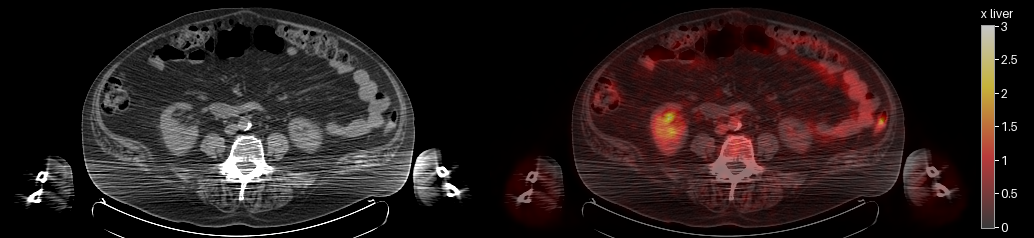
PET/CT with FDG, transverse slice; CT on the left, PET fused with CT on the right.
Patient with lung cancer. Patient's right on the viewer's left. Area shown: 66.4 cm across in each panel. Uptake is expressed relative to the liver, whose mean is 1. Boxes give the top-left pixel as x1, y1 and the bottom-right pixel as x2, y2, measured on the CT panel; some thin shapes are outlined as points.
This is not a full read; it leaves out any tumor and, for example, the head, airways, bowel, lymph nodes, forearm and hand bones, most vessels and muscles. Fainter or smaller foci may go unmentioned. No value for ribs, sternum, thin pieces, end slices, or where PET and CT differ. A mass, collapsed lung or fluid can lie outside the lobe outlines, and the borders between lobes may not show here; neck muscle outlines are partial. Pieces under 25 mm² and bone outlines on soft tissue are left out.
Abdomen.
Outlined structures:
- Left kidney: x1=289 y1=118 x2=319 y2=151
- Right kidney: x1=160 y1=102 x2=198 y2=154; mean uptake 1.2 times the liver's
- Aorta: x1=238 y1=117 x2=250 y2=130
- Inferior vena cava: x1=225 y1=123 x2=238 y2=133
- Left deep back muscles: x1=247 y1=176 x2=291 y2=212; mean uptake 0.3 times the liver's
- Right deep back muscles: x1=197 y1=178 x2=237 y2=210; mean uptake 0.3 times the liver's
- Left psoas: x1=267 y1=134 x2=287 y2=159; mean uptake 0.3 times the liver's
- Right psoas: x1=201 y1=134 x2=225 y2=157; mean uptake 0.3 times the liver's
- Vertebra: outline 250,136 260,142 264,162 273,170 253,176 245,184 243,198 239,199 241,190 239,178 233,173 227,177 216,171 214,166 227,160 233,144 238,139; mean uptake 0.8 times the liver's
Increased uptake in or close to the right kidney lies at x1=176 y1=115 x2=182 y2=121; peak uptake 2.5 times the liver's mean.